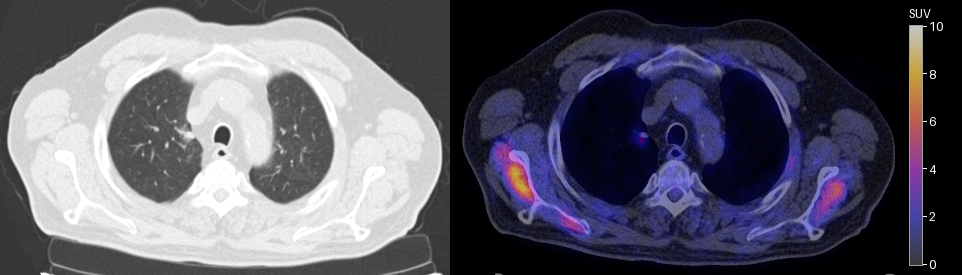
18F-FDG PET/CT, axial slice (lung window); CT on the left, PET fused with CT on the right.
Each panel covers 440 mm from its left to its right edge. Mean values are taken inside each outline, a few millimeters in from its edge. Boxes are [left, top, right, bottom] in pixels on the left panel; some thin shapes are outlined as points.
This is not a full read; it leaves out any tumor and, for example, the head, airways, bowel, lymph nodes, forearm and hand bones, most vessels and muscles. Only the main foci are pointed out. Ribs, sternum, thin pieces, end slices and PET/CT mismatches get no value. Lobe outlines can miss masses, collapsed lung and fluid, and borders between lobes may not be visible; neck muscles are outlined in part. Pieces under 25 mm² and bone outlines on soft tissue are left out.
Thoracic level.
| Structure | Location | Uptake |
|---|---|---|
| left lower lobe | [274, 179, 317, 203] | - |
| left upper lobe | [249, 72, 333, 200] | SUVmean 0.5 |
| right upper lobe | [107, 69, 202, 203] | SUVmean 0.5 |
| aorta | [241, 115, 268, 160] and [224, 93, 239, 109] | - |
| left deep back muscles | [226, 209, 263, 237] | SUVmean 1.2 |
| right deep back muscles | [178, 207, 216, 235] | SUVmean 0.9 |
| left scapula | outline 373,166 381,166 384,171 368,184 354,215 355,224 368,231 363,238 356,238 352,228 341,221 334,221 319,232 295,237 301,227 312,229 345,217 356,205 363,190 365,173 | - |
| right scapula | outline 58,150 73,155 77,182 85,197 114,215 130,220 135,226 135,234 101,208 90,205 82,209 76,222 65,217 67,211 76,208 80,196 69,166 55,157 | - |
| sternum | [193, 45, 261, 71] | - |
| vertebra | [190, 161, 249, 216] | SUVmean 1.4 |
| right ribs | [126, 62, 159, 89] and outline 98,125 103,125 105,132 109,177 126,198 110,186 101,171 95,152 95,132 and [189, 175, 201, 192] | - |
| left ribs | outline 307,75 320,85 330,101 336,115 334,126 329,120 320,95 and [240, 176, 252, 191] and outline 332,181 336,181 336,183 330,194 316,208 308,212 300,212 315,193 | - |
An area of increased uptake lies at the level of the chest, 16 cm right of the midline, next to the right scapula, covering [40, 141, 80, 205]; peak SUV 8.6 in this picture. There is a focus of increased uptake at the level of the chest, 15 cm left of the midline, next to the left scapula (peak SUV 5.8 in this picture), at [361, 177, 391, 220]. There is a focus of increased uptake in the chest, right of the midline, next to the right scapula (peak SUV 4.9 in this picture), at [103, 212, 130, 233].